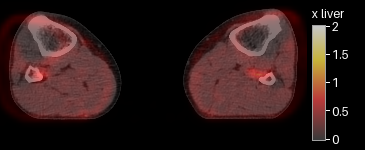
18F-FDG PET/CT, transverse slice; fused image.
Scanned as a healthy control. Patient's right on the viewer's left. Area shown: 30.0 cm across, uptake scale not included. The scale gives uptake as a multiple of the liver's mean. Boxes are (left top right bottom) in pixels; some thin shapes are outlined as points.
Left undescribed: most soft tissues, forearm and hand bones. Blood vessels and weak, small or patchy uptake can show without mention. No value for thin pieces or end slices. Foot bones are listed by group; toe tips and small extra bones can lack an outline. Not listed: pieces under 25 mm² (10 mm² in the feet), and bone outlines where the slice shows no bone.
The slice passes through the lower legs.
Left fibula: (259 73 275 85). Right fibula: (25 66 42 82). Left tibia, (229 14 280 56), mean uptake 0.1 times the liver's. Right tibia, (28 15 76 56), mean uptake 0.2 times the liver's.